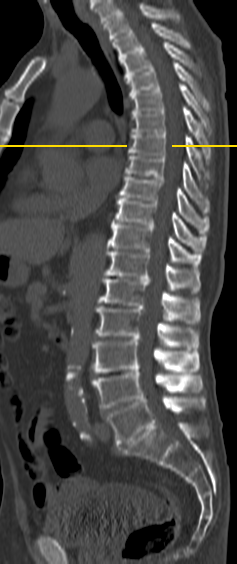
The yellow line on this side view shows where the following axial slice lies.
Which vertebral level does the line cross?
The line runs through the body of T7.
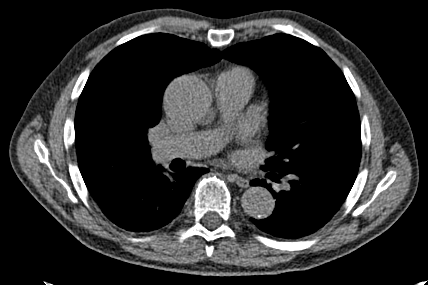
Transverse CT slice, soft-tissue window.
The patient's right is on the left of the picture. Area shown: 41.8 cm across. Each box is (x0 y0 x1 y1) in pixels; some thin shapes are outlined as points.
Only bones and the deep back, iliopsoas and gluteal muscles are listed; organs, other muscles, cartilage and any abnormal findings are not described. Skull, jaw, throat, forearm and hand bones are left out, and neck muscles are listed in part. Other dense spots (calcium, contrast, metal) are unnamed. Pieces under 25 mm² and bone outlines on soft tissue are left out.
| Structure | Location |
|---|---|
| part of T6 | (207 246 212 254) |
| T7 vertebra | (177 177 233 242) |
| left 4th rib | (284 26 318 45) |
| left 5th rib | (345 69 359 96) |
| left 6th rib | (360 117 369 147) |
| left 7th rib | outline 365,171 366,177 363,187 352,207 344,214 347,210 345,205 348,194 353,188 354,181 |
| left 8th rib | outline 257,236 277,243 313,242 306,247 288,250 287,248 265,244 |
| right 4th rib | (116 29 150 45) |
| right 5th rib | (71 72 87 99) |
| right 6th rib | (65 120 73 148) |
| right 7th rib | outline 73,166 78,169 81,175 87,191 85,201 89,207 82,201 74,185 70,171 |
| sternum | (207 29 233 46) |
| left scapula | outline 392,171 395,173 393,181 358,214 354,214 357,208 371,199 377,185 |
| right scapula | outline 37,140 47,150 48,162 53,173 68,186 75,200 70,198 66,188 54,176 49,167 39,159 34,148 |
| left deep back muscles | (216 240 261 261) |
| right deep back muscles | (159 238 204 259) |